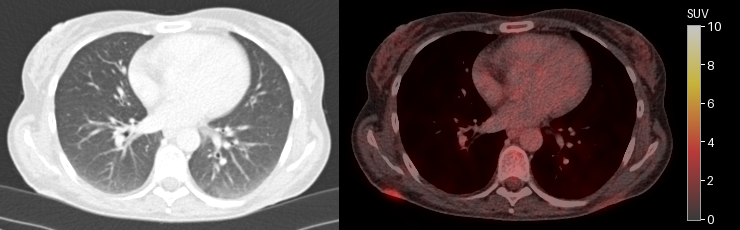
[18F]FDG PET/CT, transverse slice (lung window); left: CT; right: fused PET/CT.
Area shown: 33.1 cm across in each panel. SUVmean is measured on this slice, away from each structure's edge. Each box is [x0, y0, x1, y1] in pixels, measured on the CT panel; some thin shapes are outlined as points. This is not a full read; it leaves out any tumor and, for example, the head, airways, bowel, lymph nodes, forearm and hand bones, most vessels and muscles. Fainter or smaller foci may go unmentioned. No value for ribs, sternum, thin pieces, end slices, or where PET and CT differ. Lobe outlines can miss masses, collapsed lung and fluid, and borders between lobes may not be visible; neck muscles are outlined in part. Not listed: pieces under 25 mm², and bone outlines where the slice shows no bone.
The slice passes through the chest.
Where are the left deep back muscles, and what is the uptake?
At [174, 196, 203, 212]; SUVmean 0.8.
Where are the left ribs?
At [238, 32, 263, 47] and [283, 67, 291, 81] and [294, 101, 299, 117] and [280, 139, 291, 164] and [185, 178, 240, 204].
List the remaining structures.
Vertebra: [155, 147, 185, 180] and [154, 189, 188, 204]; SUVmean 2.1
Left upper lobe: [226, 32, 293, 124]; SUVmean 0.4
Left lower lobe: [189, 115, 290, 198]; SUVmean 0.8
Right middle lobe: [54, 32, 151, 112]; SUVmean 0.4
Right ventricle: [154, 33, 222, 66]; SUVmean 1.3
Myocardium: outline 221,42 239,48 246,62 246,81 239,97 230,106 217,109 214,102 228,95 237,81 235,56 228,51 218,52 199,72 187,71 187,65 207,48; SUVmean 1.3
Left atrium: [152, 88, 213, 126]; SUVmean 1.5
Right ribs: [72, 37, 94, 54] and [49, 78, 57, 95] and [49, 113, 56, 132] and [61, 155, 77, 183] and [125, 179, 155, 198]
Sternum: [158, 21, 188, 32]
Aorta: [177, 128, 199, 151] and [164, 68, 183, 92]; SUVmean 1.6
Right atrium: [127, 55, 159, 101]; SUVmean 1.4
Right deep back muscles: [137, 196, 165, 211]; SUVmean 0.8
Left scapula: [288, 142, 314, 169]
Left ventricle: [184, 52, 237, 103]; SUVmean 1.5
Right scapula: [24, 131, 58, 172]
Right lower lobe: [55, 102, 163, 194]; SUVmean 0.6